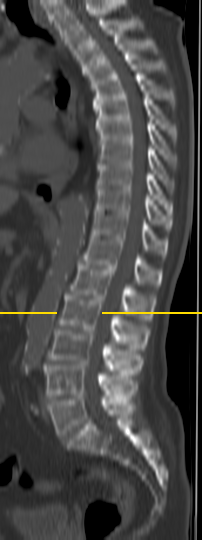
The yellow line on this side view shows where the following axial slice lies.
The line crosses the L2 vertebral body.
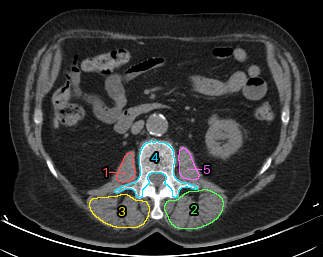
Transverse CT slice, soft-tissue window.
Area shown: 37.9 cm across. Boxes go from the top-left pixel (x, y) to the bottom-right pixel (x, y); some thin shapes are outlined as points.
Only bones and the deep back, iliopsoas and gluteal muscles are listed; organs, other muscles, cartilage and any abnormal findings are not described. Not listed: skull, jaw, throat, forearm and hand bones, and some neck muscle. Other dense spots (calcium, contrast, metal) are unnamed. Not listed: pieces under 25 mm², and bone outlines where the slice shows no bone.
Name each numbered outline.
1: right psoas muscle
2: left paraspinal muscles
3: right paraspinal muscles
4: L2
5: left psoas muscle
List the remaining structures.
Part of L1: outline (147, 187) (152, 187) (156, 195) (166, 187) (169, 189) (171, 196) (164, 196) (158, 201) (158, 207) (162, 214) (159, 218) (151, 216) (155, 201) (150, 196) (143, 195)
Left rib 10: (282, 114) to (288, 123)
Left rib 11: (261, 158) to (270, 172)
Right rib 11: (47, 160) to (55, 176)